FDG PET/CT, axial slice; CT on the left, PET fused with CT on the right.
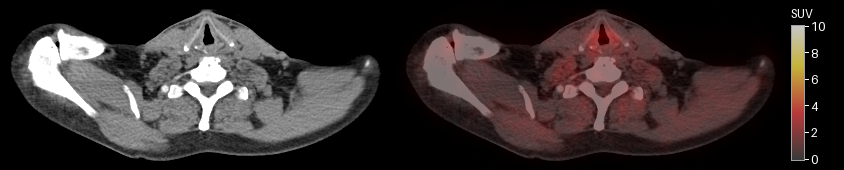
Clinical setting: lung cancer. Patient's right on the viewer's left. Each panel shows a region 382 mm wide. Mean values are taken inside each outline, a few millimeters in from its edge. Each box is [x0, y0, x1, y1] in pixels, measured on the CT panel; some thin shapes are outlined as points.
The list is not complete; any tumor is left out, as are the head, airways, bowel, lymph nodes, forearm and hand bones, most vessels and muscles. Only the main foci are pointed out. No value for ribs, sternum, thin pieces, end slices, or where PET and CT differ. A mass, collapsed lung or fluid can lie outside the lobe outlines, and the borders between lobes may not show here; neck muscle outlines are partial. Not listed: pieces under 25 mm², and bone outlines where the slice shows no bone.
Lower neck.
Structures:
- Left deep back muscles (part): [213, 99, 246, 127]; SUVmean 1.2
- Right deep back muscles (part): [168, 97, 198, 125]; SUVmean 1.2
- Right clavicle: [58, 31, 104, 59]; SUVmean 0.6
- Right scapula: outline 46,37 59,49 59,73 94,110 94,114 34,81 29,68 30,58 36,44 and [129, 95, 137, 115]; SUVmean 0.6
- Vertebrae (parts of two levels): [185, 59, 226, 81] and outline 228,82 232,88 213,103 207,117 207,128 199,127 204,109 199,99 185,90 185,85 198,89 209,99 218,88 223,88 and [219, 82, 227, 87] and [188, 83, 198, 88] and [168, 85, 181, 98] and [239, 88, 246, 98]; SUVmean 1.1